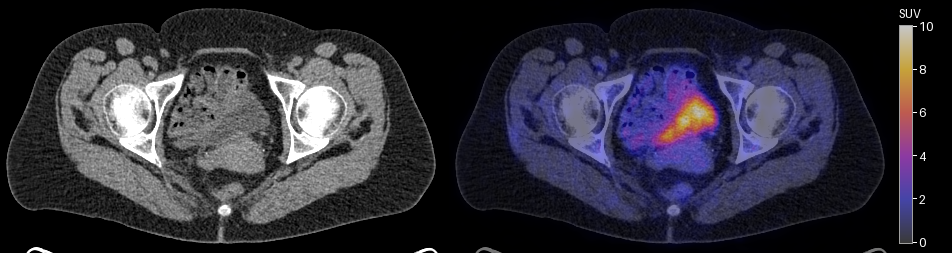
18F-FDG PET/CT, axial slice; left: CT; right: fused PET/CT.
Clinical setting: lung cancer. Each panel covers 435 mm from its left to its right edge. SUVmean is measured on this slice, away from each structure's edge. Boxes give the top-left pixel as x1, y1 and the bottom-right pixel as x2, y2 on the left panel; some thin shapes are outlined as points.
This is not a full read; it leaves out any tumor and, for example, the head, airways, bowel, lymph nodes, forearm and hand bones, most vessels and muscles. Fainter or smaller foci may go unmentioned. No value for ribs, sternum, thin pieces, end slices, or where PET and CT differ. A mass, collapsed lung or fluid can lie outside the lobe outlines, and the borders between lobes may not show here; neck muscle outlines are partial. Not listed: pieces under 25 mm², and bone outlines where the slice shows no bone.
Pelvic level.
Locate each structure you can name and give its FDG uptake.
On this slice:
- Urinary bladder: x1=208 y1=77 x2=268 y2=142 and x1=192 y1=78 x2=202 y2=88; peak SUV 9.9 in this picture
- Left external iliac or femoral artery: x1=293 y1=56 x2=301 y2=64
- Right external iliac or femoral artery: x1=143 y1=56 x2=152 y2=64
- Left external iliac or femoral vein: x1=287 y1=62 x2=294 y2=71
- Right external iliac or femoral vein: x1=151 y1=61 x2=157 y2=69
- Left gluteus maximus: outline 373,142 378,142 380,149 374,166 365,177 343,184 271,220 255,221 250,217 253,201 279,182; SUVmean 0.8
- Right gluteus maximus: outline 67,135 120,155 151,173 183,196 191,204 192,214 188,218 159,214 109,184 96,180 82,171 65,151; SUVmean 0.8
- Left gluteus medius: x1=353 y1=90 x2=380 y2=146; SUVmean 1.0
- Right gluteus medius: x1=59 y1=72 x2=84 y2=134; SUVmean 1.0
- Left gluteus minimus: x1=344 y1=78 x2=362 y2=135
- Right gluteus minimus: outline 85,89 88,89 86,103 92,117 97,122 98,129 85,120 79,112 79,102
- Left iliopsoas: x1=299 y1=58 x2=332 y2=83; SUVmean 0.9
- Right iliopsoas: x1=118 y1=59 x2=144 y2=80; SUVmean 0.8
- Left hip bone around the acetabulum: outline 267,75 305,85 300,93 303,95 292,101 291,115 304,129 328,138 323,148 287,163 289,125 281,99 270,88; SUVmean 1.4
- Right hip bone around the acetabulum: outline 181,73 185,77 180,89 163,107 155,132 154,149 160,164 152,163 125,148 119,139 124,133 137,132 149,118 149,99 142,92 145,92 145,85; SUVmean 1.5
- Coccyx or lowest sacrum: x1=218 y1=206 x2=231 y2=215
- Left femur: x1=296 y1=85 x2=344 y2=137; SUVmean 0.6
- Right femur: x1=103 y1=84 x2=150 y2=136; SUVmean 0.7
Increased uptake in or close to the urinary bladder lies at x1=204 y1=93 x2=267 y2=144; peak SUV 9.9 in this picture.